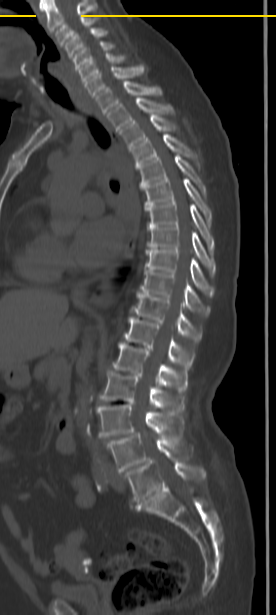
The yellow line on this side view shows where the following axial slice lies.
The line runs through the body of C2.
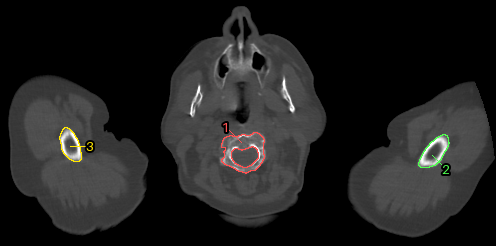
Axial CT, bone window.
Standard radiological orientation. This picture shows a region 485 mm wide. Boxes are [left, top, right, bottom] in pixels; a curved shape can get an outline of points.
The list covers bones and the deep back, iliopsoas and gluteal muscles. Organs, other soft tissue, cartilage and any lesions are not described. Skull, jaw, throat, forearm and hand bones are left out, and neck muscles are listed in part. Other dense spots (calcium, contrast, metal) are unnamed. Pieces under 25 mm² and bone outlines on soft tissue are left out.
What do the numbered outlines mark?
1: C2 vertebra
2: left humerus
3: right humerus